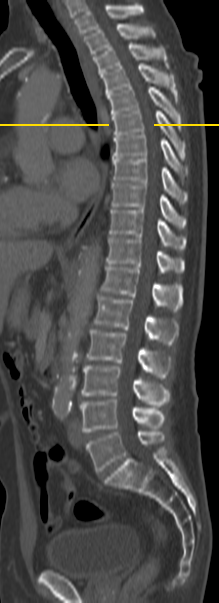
The yellow line on this side view shows where the following axial slice lies.
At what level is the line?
The line crosses the T6 vertebral body.
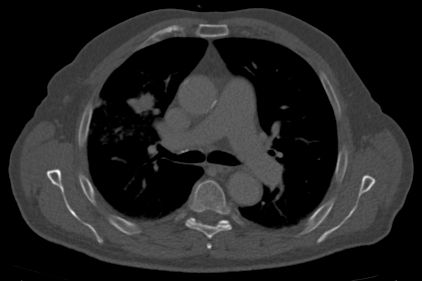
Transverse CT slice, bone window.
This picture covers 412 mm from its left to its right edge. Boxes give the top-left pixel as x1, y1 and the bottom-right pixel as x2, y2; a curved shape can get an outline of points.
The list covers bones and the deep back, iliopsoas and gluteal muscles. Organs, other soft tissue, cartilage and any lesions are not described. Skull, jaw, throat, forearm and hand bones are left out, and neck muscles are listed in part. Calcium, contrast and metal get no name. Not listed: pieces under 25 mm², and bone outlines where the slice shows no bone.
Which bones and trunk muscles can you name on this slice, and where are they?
[{"structure": "T6 vertebra", "location": "x1=191 y1=180 x2=229 y2=214 and x1=185 y1=218 x2=230 y2=237"}, {"structure": "left 4th rib", "location": "x1=321 y1=73 x2=340 y2=117"}, {"structure": "left 5th rib", "location": "x1=334 y1=149 x2=346 y2=182"}, {"structure": "left 6th rib", "location": "outline 331,200 333,201 332,206 323,220 315,228 298,236 307,226 311,215"}, {"structure": "left 7th rib", "location": "x1=232 y1=217 x2=241 y2=223"}, {"structure": "right 4th rib", "location": "x1=79 y1=104 x2=90 y2=146"}, {"structure": "right 5th rib", "location": "x1=79 y1=175 x2=95 y2=205"}, {"structure": "right 6th rib", "location": "x1=110 y1=217 x2=140 y2=234"}, {"structure": "right 7th rib", "location": "x1=176 y1=208 x2=189 y2=219"}, {"structure": "sternum", "location": "x1=196 y1=24 x2=228 y2=37"}, {"structure": "left scapula", "location": "outline 364,175 374,179 370,190 359,197 355,210 346,222 318,241 325,231 336,226 352,209"}, {"structure": "right scapula", "location": "outline 52,169 58,169 61,173 61,183 69,206 82,221 93,227 102,241 100,242 92,230 69,211 61,190 46,174"}, {"structure": "left deep back muscles", "location": "x1=214 y1=232 x2=255 y2=252"}, {"structure": "right deep back muscles", "location": "x1=161 y1=229 x2=204 y2=251"}]